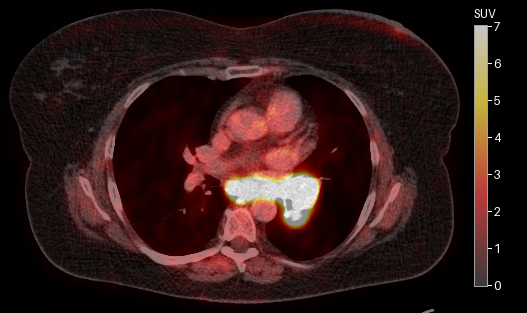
PET/CT with FDG, axial slice; PET fused with CT.
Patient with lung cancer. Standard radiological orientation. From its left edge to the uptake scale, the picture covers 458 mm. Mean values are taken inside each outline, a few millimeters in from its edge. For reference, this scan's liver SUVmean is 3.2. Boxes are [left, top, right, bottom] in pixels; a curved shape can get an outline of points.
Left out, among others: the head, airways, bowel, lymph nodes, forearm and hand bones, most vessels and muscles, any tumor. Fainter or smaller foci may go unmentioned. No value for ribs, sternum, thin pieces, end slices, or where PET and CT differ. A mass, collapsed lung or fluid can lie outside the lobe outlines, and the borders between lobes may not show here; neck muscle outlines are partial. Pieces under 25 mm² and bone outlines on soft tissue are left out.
The slice passes through the chest.
The left lower lobe is at [266, 196, 360, 258], SUVmean 0.5, well below the liver. Right lower lobe [118, 179, 234, 255]: SUVmean 0.7, well below the liver. The right middle lobe is at [113, 84, 225, 180], SUVmean 0.6, well below the liver. Left upper lobe, [287, 76, 371, 209], SUVmean 0.6, well below the liver. The right upper lobe is at [156, 76, 248, 98] and [115, 176, 132, 184]. The left atrium is at [266, 153, 283, 163] and [249, 158, 256, 163]. Aorta, [227, 110, 265, 140] and [252, 198, 276, 221], SUVmean 2.2, below the liver. The junction of the right ventricular outflow tract and the main pulmonary artery is at [267, 90, 302, 131], SUVmean 1.8, below the liver. The pulmonary artery is at [301, 190, 314, 206] and [204, 164, 225, 174]. Left deep back muscles [247, 258, 280, 277]: SUVmean 1.2. The right deep back muscles are at [197, 256, 234, 275], SUVmean 2.0. The left scapula is at [371, 183, 399, 225]. Right scapula: [80, 178, 108, 218]. The sternum is at [226, 66, 261, 78]. Vertebrae (parts of three levels) [226, 208, 254, 241] and [221, 247, 257, 260] and [237, 258, 245, 263] and [238, 262, 245, 271]: SUVmean 2.1. Right ribs at [124, 84, 148, 107] and [106, 138, 114, 158] and [109, 181, 123, 221] and outline 220,236 221,244 213,253 183,263 161,263 143,249 166,256 188,256 215,247 220,241. Left ribs at [346, 90, 365, 115] and [370, 142, 377, 164] and [347, 193, 374, 241] and [281, 260, 300, 266].
An area of increased uptake lies in the chest, left of the midline, next to the left lower lobe and the left upper lobe, covering [225, 173, 318, 227]; peak above SUV 7, the top of the scale.